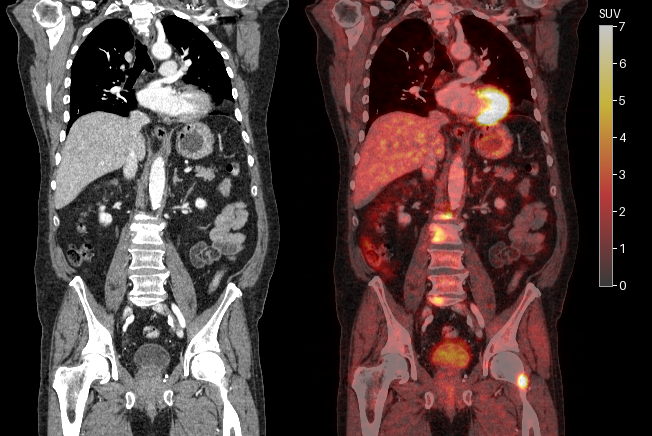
PET/CT with FDG, coronal view; CT on the left, PET fused with CT on the right.
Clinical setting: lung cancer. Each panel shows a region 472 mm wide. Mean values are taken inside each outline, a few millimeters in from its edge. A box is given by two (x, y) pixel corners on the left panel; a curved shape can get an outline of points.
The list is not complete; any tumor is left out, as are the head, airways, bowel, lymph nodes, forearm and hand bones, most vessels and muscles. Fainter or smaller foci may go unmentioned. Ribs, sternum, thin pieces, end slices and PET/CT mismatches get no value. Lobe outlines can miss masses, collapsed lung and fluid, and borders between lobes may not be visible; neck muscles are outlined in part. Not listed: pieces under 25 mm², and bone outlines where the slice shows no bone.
The plane lies in the middle of the trunk.
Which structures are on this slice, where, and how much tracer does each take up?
[{"structure": "left adrenal gland", "location": "(173, 168)-(181, 185)"}, {"structure": "urinary bladder", "location": "(133, 343)-(169, 369)", "uptake": "peak SUV 4.4 in this picture"}, {"structure": "left kidney", "location": "(195, 198)-(205, 207)"}, {"structure": "right kidney", "location": "(100, 206)-(111, 224)"}, {"structure": "liver", "location": "(54, 111)-(132, 207) and (136, 135)-(144, 160)", "uptake": "SUVmean 2.5"}, {"structure": "left lower lobe", "location": "(211, 111)-(218, 113)"}, {"structure": "right lower lobe", "location": "(67, 76)-(135, 132)", "uptake": "SUVmean 0.6"}, {"structure": "left upper lobe", "location": "(161, 16)-(232, 108)", "uptake": "SUVmean 0.5"}, {"structure": "right upper lobe", "location": "(71, 19)-(132, 79)", "uptake": "SUVmean 0.5"}, {"structure": "pancreas", "location": "(194, 166)-(215, 180)", "uptake": "SUVmean 1.5"}, {"structure": "stomach", "location": "(175, 122)-(213, 159)", "uptake": "SUVmean 2.4; in or next to it: peak above SUV 7, the top of the scale"}, {"structure": "myocardium", "location": "(177, 84)-(210, 121)", "uptake": "above SUV 7, the top of the scale"}, {"structure": "left atrium", "location": "(138, 83)-(179, 115)", "uptake": "SUVmean 1.9"}, {"structure": "left ventricle", "location": "(177, 95)-(200, 115)", "uptake": "SUVmean 4.5"}, {"structure": "aorta", "location": "(149, 157)-(165, 209) and (151, 43)-(170, 58)", "uptake": "SUVmean 2.0"}, {"structure": "left iliac artery", "location": "(171, 303)-(184, 327)"}, {"structure": "left iliac vein", "location": "(173, 320)-(182, 337) and (152, 302)-(165, 312)", "uptake": "SUVmean 1.2"}, {"structure": "right iliac vein", "location": "(122, 305)-(128, 319)"}, {"structure": "inferior vena cava", "location": "(123, 110)-(148, 179)", "uptake": "SUVmean 2.0"}, {"structure": "portal and splenic vein", "location": "(184, 166)-(191, 172)"}, {"structure": "pulmonary artery", "location": "(159, 60)-(176, 75)", "uptake": "SUVmean 1.8"}, {"structure": "left gluteus medius", "location": "(229, 298)-(247, 359)", "uptake": "SUVmean 1.6"}, {"structure": "right gluteus medius", "location": "(53, 288)-(78, 367)", "uptake": "SUVmean 1.2"}, {"structure": "left gluteus minimus", "location": "(218, 312)-(234, 363)", "uptake": "SUVmean 1.2"}, {"structure": "right gluteus minimus", "location": "outline (80, 307) (87, 323) (87, 339) (80, 354) (65, 364) (65, 360) (70, 357) (81, 336)", "uptake": "SUVmean 1.1"}, {"structure": "left iliopsoas", "location": "outline (170, 246) (175, 251) (191, 281) (194, 314) (196, 317) (224, 291) (223, 299) (217, 310) (193, 336) (189, 336) (185, 317) (173, 297) (169, 277) (170, 270) (166, 264) (166, 251) and (215, 388)-(221, 397)", "uptake": "SUVmean 1.0"}, {"structure": "right iliopsoas", "location": "outline (123, 233) (126, 236) (128, 255) (126, 284) (114, 308) (111, 327) (107, 329) (92, 311) (87, 299) (87, 291) (98, 304) (105, 308) (107, 306) (106, 279) (115, 249)", "uptake": "SUVmean 1.1"}, {"structure": "left ilium and acetabulum", "location": "outline (228, 283) (233, 283) (240, 290) (240, 296) (235, 297) (227, 305) (219, 318) (215, 335) (219, 350) (215, 352) (216, 355) (203, 353) (193, 361) (190, 361) (188, 363) (188, 374) (185, 376) (183, 363) (189, 343) (220, 307) (225, 297)", "uptake": "SUVmean 1.4"}, {"structure": "left inferior pubic (ischiopubic) ramus", "location": "(164, 390)-(172, 404)", "uptake": "SUVmean 1.3"}, {"structure": "right ilium and acetabulum", "location": "outline (75, 276) (79, 276) (81, 279) (85, 299) (91, 311) (110, 336) (111, 350) (116, 364) (116, 379) (111, 376) (106, 378) (108, 373) (111, 374) (111, 367) (108, 364) (107, 366) (99, 357) (86, 357) (82, 352) (89, 338) (89, 330) (82, 302) (75, 288) (70, 284) (70, 281)", "uptake": "SUVmean 1.3"}, {"structure": "right inferior pubic (ischiopubic) ramus", "location": "(126, 392)-(134, 407)"}, {"structure": "sacrum", "location": "(131, 297)-(160, 305)"}, {"structure": "right clavicle", "location": "(82, 1)-(94, 8)"}, {"structure": "left femur", "location": "outline (203, 352) (216, 353) (221, 359) (224, 368) (223, 378) (226, 396) (237, 415) (240, 435) (222, 435) (224, 402) (220, 389) (210, 381) (197, 379) (192, 373) (192, 360) (196, 355)", "uptake": "SUVmean 0.6 outside the focus"}, {"structure": "right femur", "location": "(53, 353)-(107, 435)", "uptake": "SUVmean 0.7"}, {"structure": "left humerus", "location": "(223, 0)-(248, 7)", "uptake": "SUVmean 0.5"}, {"structure": "right humerus", "location": "(33, 0)-(62, 28)", "uptake": "SUVmean 0.5"}, {"structure": "right scapula", "location": "(46, 15)-(64, 48) and (46, 83)-(50, 110) and (71, 5)-(78, 15)", "uptake": "SUVmean 1.0"}, {"structure": "vertebrae (parts of 7 levels)", "location": "(139, 0)-(144, 3) and (123, 0)-(130, 4) and (115, 1)-(119, 3) and (129, 3)-(151, 18) and (135, 19)-(149, 30) and (134, 215)-(147, 218) and (131, 223)-(161, 243) and (129, 249)-(163, 267) and (129, 273)-(167, 294)", "uptake": "SUVmean 2.2 away from the focus"}, {"structure": "right ribs", "location": "(105, 3)-(118, 13) and (129, 18)-(131, 22) and (82, 28)-(91, 35) and (71, 46)-(77, 53) and (67, 59)-(71, 68) and (65, 77)-(69, 87) and (64, 95)-(69, 102) and (64, 111)-(69, 120) and (60, 131)-(64, 141) and (56, 153)-(59, 164) and (51, 180)-(55, 188) and (53, 216)-(58, 224)"}, {"structure": "left ribs", "location": "(155, 7)-(161, 10) and (173, 10)-(189, 18) and (198, 26)-(207, 31) and (213, 41)-(219, 47) and (220, 52)-(227, 57) and (227, 67)-(232, 77) and (232, 88)-(236, 98) and (235, 108)-(240, 119) and (242, 131)-(248, 142) and (248, 155)-(252, 165) and (252, 186)-(256, 194)"}]
On PET there is increased uptake at (140, 351)-(157, 357) and (158, 355)-(163, 357), in or next to the urinary bladder (highest among them: peak SUV 4.4 in this picture).
A focus of increased uptake lies at the edge of the left femur, at (219, 374)-(227, 387); peak above SUV 7, the top of the scale. A focus of increased uptake lies in the abdomen, near the midline, next to the spine, at (142, 212)-(152, 218); peak SUV 6.5 in this picture. A focus of increased uptake lies in the spine, at (134, 228)-(144, 240); peak SUV 5.6 in this picture. A focus of increased uptake lies in the sacrum, at (135, 297)-(142, 302); peak SUV 4.9 in this picture. At the edge of a vertebra, degenerative change or muscle can take up FDG; infection, inflammation or a tumor can look the same.